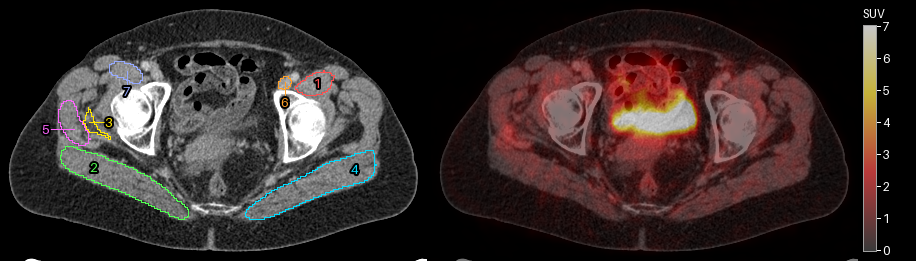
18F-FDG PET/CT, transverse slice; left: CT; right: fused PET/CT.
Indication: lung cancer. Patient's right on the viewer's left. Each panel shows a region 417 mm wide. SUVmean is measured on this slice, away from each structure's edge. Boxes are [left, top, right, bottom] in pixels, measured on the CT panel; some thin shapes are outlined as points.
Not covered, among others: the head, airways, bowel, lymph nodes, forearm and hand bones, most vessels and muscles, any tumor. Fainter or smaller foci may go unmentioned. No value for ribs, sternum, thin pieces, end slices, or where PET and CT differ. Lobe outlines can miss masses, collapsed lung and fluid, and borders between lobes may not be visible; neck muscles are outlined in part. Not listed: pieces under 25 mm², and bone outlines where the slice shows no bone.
Pelvic level.
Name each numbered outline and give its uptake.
1: left iliopsoas, SUVmean about 1.2
2: right gluteus maximus, SUVmean about 0.8
3: right gluteus minimus
4: left gluteus maximus, SUVmean about 0.8
5: right gluteus medius, SUVmean about 1.4
6: left external iliac or femoral vein
7: right iliopsoas, SUVmean about 1.1
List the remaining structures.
Urinary bladder: [206, 111, 257, 129]; peak over SUV 7, where the scale ends
Left external iliac or femoral artery: [291, 72, 299, 80]
Right femoral artery: [141, 61, 150, 69]
Right external iliac or femoral vein: [151, 67, 162, 80]
Left gluteus medius: [340, 98, 378, 154]; SUVmean about 0.8
Left gluteus minimus: [326, 93, 353, 145]; SUVmean about 0.8
Left ilium and acetabulum: [272, 89, 322, 162]; SUVmean about 0.7
Right hip bone around the acetabulum: [118, 81, 171, 154]; SUVmean about 0.8
Coccyx or lowest sacrum: [192, 203, 236, 212]
Left femur: [289, 100, 326, 138]; SUVmean about 0.6
Right femur: [110, 88, 151, 131]; SUVmean about 0.6
Increased uptake in or close to the urinary bladder lies at [181, 91, 265, 135]; peak over SUV 7, where the scale ends.